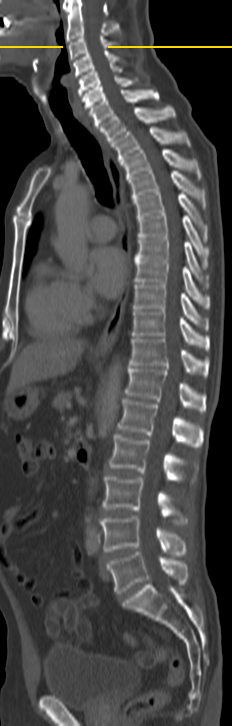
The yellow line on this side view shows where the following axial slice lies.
The line runs through the body of C3.
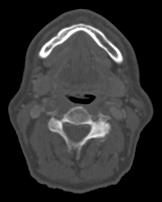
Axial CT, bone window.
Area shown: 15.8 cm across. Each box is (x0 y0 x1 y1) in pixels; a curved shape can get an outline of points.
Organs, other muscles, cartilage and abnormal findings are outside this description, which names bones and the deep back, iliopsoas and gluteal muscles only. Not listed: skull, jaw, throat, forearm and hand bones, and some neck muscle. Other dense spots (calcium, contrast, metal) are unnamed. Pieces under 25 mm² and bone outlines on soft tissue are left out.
C3 vertebra: outline 74,107 84,108 94,122 99,120 99,113 109,116 106,121 110,127 104,136 93,136 82,144 78,158 77,150 73,147 68,150 65,139 48,127 53,116 48,113 50,111 56,111 53,118 59,121.